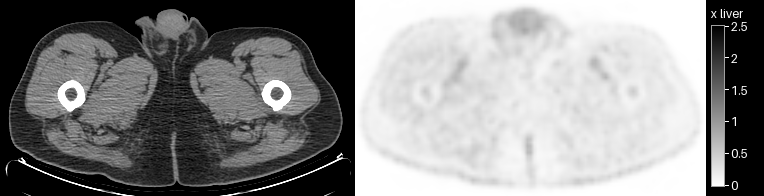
FDG PET/CT, transverse slice; CT on the left, PET in inverted gray scale on the right.
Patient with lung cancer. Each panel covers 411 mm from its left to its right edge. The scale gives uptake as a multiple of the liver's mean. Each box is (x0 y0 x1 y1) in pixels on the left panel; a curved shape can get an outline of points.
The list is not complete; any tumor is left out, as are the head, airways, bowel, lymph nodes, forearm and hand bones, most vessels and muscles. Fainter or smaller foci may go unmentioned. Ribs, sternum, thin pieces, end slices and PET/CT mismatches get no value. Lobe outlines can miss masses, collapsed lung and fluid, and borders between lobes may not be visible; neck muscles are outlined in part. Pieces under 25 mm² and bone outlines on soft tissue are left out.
Upper thighs.
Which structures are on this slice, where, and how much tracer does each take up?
| Structure | Location | Uptake |
|---|---|---|
| left gluteus maximus | (233 123 302 164) | mean uptake 0.2 times the liver's |
| right gluteus maximus | (49 123 126 165) | mean uptake 0.3 times the liver's |
| left femur | (262 80 291 110) | mean uptake 0.2 times the liver's |
| right femur | (57 80 84 111) | mean uptake 0.3 times the liver's |